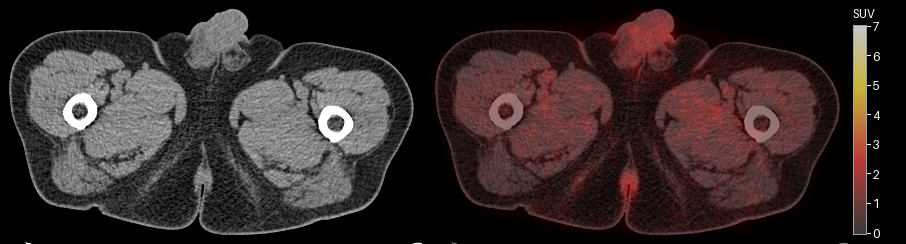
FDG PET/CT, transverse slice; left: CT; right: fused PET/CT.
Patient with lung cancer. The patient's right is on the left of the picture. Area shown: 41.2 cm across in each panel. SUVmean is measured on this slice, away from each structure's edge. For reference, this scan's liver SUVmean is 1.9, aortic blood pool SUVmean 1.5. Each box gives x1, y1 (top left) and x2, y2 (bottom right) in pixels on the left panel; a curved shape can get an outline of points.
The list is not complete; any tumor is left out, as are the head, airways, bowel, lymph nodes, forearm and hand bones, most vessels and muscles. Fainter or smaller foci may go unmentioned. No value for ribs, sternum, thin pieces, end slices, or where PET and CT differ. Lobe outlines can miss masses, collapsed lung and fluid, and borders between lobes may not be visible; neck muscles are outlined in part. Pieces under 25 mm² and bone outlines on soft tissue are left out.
Level of the upper thighs, below the pelvic bones.
[{"structure": "left gluteus maximus", "location": "x1=291 y1=160 x2=347 y2=205", "uptake": "SUVmean 0.6"}, {"structure": "right gluteus maximus", "location": "x1=55 y1=149 x2=105 y2=191", "uptake": "SUVmean 0.5"}, {"structure": "left femur", "location": "x1=319 y1=105 x2=352 y2=141", "uptake": "SUVmean 0.7"}, {"structure": "right femur", "location": "x1=63 y1=93 x2=96 y2=129", "uptake": "SUVmean 0.8"}]